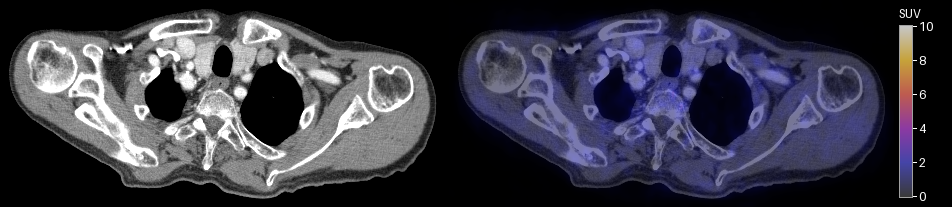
FDG PET/CT, axial slice; left: CT; right: fused PET/CT.
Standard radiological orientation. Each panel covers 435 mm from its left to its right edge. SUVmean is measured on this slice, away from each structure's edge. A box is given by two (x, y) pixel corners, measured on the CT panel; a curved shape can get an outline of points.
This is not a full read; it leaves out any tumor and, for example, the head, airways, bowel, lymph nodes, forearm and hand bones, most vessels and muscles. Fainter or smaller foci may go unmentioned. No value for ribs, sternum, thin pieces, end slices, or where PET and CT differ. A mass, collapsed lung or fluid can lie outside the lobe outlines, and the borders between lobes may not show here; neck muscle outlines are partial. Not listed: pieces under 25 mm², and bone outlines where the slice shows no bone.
The slice passes through the thoracic inlet.
On this slice:
- Left upper lobe: (241, 63)-(302, 144); SUVmean about 0.4
- Right upper lobe: (146, 70)-(185, 119); SUVmean about 0.6
- Left thyroid lobe: (229, 41)-(255, 72); SUVmean about 1.2
- Right thyroid lobe: (194, 38)-(221, 77); SUVmean about 1.2
- Left deep back muscles: (215, 142)-(242, 165); SUVmean about 0.8
- Right deep back muscles: (177, 137)-(203, 159); SUVmean about 0.7
- Left clavicle: (243, 20)-(280, 42); SUVmean about 1.3
- Right clavicle: (150, 20)-(211, 40); SUVmean about 0.9
- Left humerus: (364, 65)-(413, 112); SUVmean about 0.6
- Right humerus: (27, 40)-(77, 93); SUVmean about 0.4
- Left scapula: outline (357, 95) (372, 112) (372, 120) (358, 128) (344, 130) (322, 152) (296, 169) (277, 173) (268, 185) (272, 171) (290, 168) (320, 150) (331, 139) (340, 117); SUVmean about 1.0
- Right scapula: outline (80, 72) (98, 72) (105, 103) (132, 133) (129, 140) (152, 152) (154, 163) (143, 166) (119, 157) (119, 146) (110, 136) (76, 116) (75, 110) (83, 101) (78, 96) (69, 96) (68, 90) and (83, 45)-(101, 68); SUVmean about 0.9
- Vertebrae (parts of two levels): (197, 90)-(236, 118) and (193, 119)-(205, 129) and (218, 120)-(243, 150) and (175, 125)-(194, 139) and (203, 137)-(214, 169); SUVmean about 1.5
- Right ribs: (141, 69)-(159, 84) and (135, 105)-(149, 119) and (167, 118)-(187, 132)
- Left ribs: (278, 55)-(302, 84) and (299, 108)-(312, 127) and outline (237, 118) (249, 133) (282, 155) (266, 158) (255, 151) (242, 135)